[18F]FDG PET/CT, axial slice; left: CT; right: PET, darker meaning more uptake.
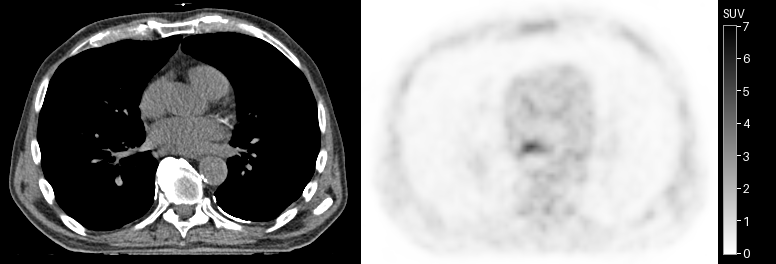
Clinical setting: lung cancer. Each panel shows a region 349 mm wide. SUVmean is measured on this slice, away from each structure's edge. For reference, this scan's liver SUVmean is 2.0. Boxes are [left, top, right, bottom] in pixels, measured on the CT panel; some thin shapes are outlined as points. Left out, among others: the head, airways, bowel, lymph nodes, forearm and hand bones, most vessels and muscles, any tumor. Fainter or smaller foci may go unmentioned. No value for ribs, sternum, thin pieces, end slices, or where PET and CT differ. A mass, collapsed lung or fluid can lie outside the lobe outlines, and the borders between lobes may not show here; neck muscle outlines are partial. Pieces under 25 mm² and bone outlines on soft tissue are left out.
Chest.
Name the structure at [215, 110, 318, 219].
Lower lobe of the left lung, mean SUV 0.3, well below the liver.
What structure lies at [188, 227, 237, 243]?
Left paraspinal muscles, mean SUV 0.7.
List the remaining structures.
Right ventricular outflow tract where it becomes the main pulmonary artery: [190, 65, 226, 98]; mean SUV 1.3, below the liver
Right paraspinal muscles: [139, 224, 178, 243]; mean SUV 0.8
Left ribs: outline 255,28 283,45 298,60 300,67 296,66 271,42 255,35 252,32 and [318, 104, 324, 132] and [316, 151, 326, 172] and [302, 184, 315, 201] and outline 207,198 215,211 220,209 228,216 228,224 230,222 237,227 230,227 227,223 224,227 218,226 203,208 and [267, 210, 295, 232]
Upper lobe of the right lung: [94, 36, 180, 72]; mean SUV 0.2, well below the liver
Middle lobe of the right lung: [44, 50, 154, 130]; mean SUV 0.3, well below the liver
Sternum: [159, 19, 195, 36]
Right atrium: [141, 77, 167, 116]; mean SUV 1.2, below the liver
Left scapula: [315, 199, 331, 214]
Aorta: [167, 84, 203, 115] and [199, 156, 227, 184]; mean SUV 1.3, below the liver
Right ribs: [70, 34, 104, 55] and [36, 80, 47, 112] and [31, 140, 40, 164] and [41, 180, 53, 203] and [138, 194, 166, 227] and [62, 216, 86, 235]
Upper lobe of the left lung: [182, 33, 315, 139]; mean SUV 0.2, well below the liver
Lower lobe of the right lung: [38, 104, 157, 230]; mean SUV 0.4, well below the liver
Vertebrae (parts of two levels): [158, 157, 194, 203] and [190, 208, 207, 219] and [164, 210, 177, 218] and [164, 217, 207, 235]
Left atrium: [153, 116, 224, 150]; mean SUV 1.2 away from the focus, below the liver
There is a focus of increased uptake at the edge of the left atrium (SUV up to 5.0 here), at [160, 144, 174, 153].